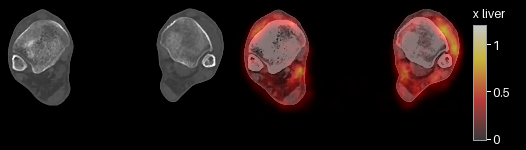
FDG PET/CT, transverse slice (bone window); left: CT; right: fused PET/CT.
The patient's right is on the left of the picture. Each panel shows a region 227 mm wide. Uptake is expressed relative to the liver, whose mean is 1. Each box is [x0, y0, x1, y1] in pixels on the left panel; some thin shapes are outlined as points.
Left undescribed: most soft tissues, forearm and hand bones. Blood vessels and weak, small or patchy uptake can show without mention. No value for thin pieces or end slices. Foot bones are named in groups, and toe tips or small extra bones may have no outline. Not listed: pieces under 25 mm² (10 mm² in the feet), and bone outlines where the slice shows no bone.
The slice passes through the ankles or feet.
On this slice:
- Left fibula: [202, 53, 216, 67]
- Right fibula: [11, 53, 27, 70]; mean uptake 0.2 times the liver's
- Left tibia: [162, 16, 213, 67]; mean uptake 0.1 times the liver's
- Right tibia: [13, 19, 69, 72]; mean uptake 0.1 times the liver's